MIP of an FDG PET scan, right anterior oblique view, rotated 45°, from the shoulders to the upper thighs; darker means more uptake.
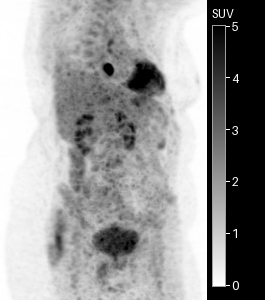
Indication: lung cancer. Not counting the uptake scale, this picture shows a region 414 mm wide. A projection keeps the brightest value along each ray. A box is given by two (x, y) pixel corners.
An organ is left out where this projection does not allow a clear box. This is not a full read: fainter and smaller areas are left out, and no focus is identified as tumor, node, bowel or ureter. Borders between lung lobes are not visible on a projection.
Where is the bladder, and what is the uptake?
At (90, 223)-(141, 266); peak above the display maximum of SUV 5.
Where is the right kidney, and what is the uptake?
At (69, 104)-(100, 159); SUV up to 4.9 here.
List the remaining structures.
Left kidney: (109, 103)-(140, 155); peak above the display maximum of SUV 5
Heart: (97, 52)-(166, 98); peak above the display maximum of SUV 5
Liver: (52, 68)-(164, 146); around SUV 2.6 as projected
Focal uptake in the chest, left of the midline, at (101, 62)-(114, 77): peak above the display maximum of SUV 5. There is a focus of increased uptake in the chest, left of the midline (SUV up to 3.7 here), at (107, 47)-(113, 54).